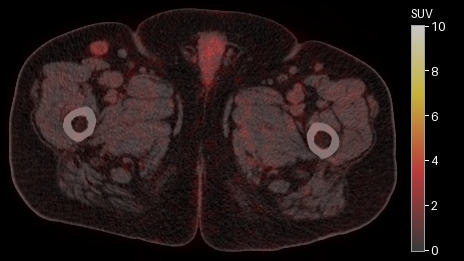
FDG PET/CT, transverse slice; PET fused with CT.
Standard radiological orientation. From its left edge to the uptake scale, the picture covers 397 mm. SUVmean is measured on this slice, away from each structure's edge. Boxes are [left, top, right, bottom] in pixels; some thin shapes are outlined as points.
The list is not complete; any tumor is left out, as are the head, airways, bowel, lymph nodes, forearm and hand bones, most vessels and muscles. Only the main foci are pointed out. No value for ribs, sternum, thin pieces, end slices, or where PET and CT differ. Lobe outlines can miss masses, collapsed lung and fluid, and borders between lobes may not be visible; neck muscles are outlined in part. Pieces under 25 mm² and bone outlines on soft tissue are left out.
Level of the upper thighs, below the pelvic bones.
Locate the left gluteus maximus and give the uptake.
At [290, 171, 341, 216]; mean SUV 0.5.
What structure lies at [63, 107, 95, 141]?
Right femur, mean SUV 0.7.
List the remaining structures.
Right gluteus maximus: [60, 163, 132, 209]; mean SUV 0.3
Left femur: [307, 122, 338, 158]; mean SUV 0.7